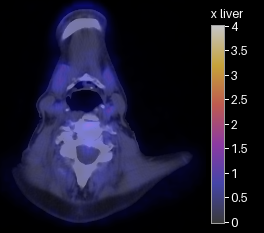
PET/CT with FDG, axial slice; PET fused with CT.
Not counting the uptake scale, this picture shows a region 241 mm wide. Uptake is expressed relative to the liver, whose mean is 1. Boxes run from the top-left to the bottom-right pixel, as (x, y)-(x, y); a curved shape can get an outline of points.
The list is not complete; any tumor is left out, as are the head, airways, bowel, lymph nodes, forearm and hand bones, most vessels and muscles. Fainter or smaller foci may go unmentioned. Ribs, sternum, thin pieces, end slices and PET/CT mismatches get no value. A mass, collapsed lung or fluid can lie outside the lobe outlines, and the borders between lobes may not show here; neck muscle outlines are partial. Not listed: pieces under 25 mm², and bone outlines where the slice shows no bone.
Level of the middle cervical spine.
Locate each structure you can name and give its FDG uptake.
On this slice:
- Left paraspinal muscles (part): (89, 167)-(111, 196); about 0.6 x liver
- Right paraspinal muscles (part): (51, 160)-(72, 194); about 0.4 x liver
- Cervical vertebrae (parts of four levels): (83, 114)-(96, 119) and (69, 120)-(114, 138) and (62, 127)-(69, 130) and outline (64, 133) (72, 140) (80, 136) (94, 141) (99, 139) (105, 145) (111, 143) (110, 158) (105, 159) (109, 156) (106, 153) (85, 144) (76, 145) (74, 151) (65, 151) (62, 149) (63, 140) (56, 142) and outline (61, 150) (74, 152) (77, 160) (83, 165) (92, 164) (102, 154) (108, 156) (96, 163) (83, 187) (80, 187) (73, 159) (62, 154); about 0.7 x liver